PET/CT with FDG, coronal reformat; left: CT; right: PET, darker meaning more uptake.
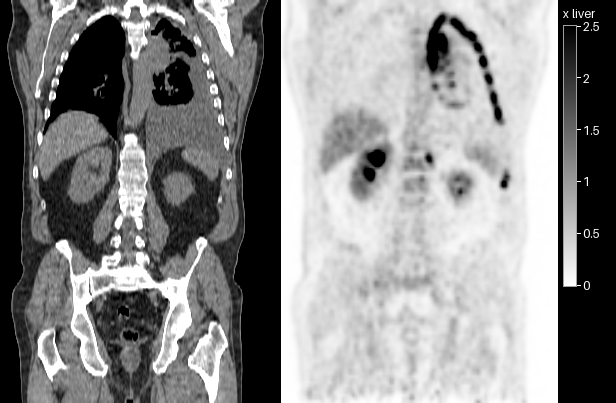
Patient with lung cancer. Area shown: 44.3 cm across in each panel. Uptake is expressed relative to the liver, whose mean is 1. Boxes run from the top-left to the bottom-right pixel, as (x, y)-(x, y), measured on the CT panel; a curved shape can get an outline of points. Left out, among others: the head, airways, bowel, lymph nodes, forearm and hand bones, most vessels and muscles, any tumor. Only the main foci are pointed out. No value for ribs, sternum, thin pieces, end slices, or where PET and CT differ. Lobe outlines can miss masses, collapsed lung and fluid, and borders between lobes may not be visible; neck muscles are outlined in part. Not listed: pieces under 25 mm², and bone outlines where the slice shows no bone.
The plane lies in the back part of the trunk.
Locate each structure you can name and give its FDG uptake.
Structures:
- Left kidney: (164, 172)-(194, 205); mean uptake 1.4 times the liver's
- Right kidney: (68, 147)-(111, 202); mean uptake 2.3 times the liver's
- Liver: (38, 112)-(107, 180); here 1.1 times the whole liver's mean
- Right lower lobe: (45, 56)-(123, 136); mean uptake 0.4 times the liver's
- Right upper lobe: (59, 16)-(124, 80); mean uptake 0.3 times the liver's
- Spleen: (181, 147)-(218, 180); mean uptake 0.9 times the liver's
- Aorta: (129, 47)-(152, 127); mean uptake 0.7 times the liver's
- Left deep back muscles: (146, 0)-(151, 2)
- Right deep back muscles: (116, 0)-(125, 5)
- Left gluteus medius: (197, 247)-(228, 324); mean uptake 0.3 times the liver's
- Right gluteus medius: (28, 250)-(64, 330); mean uptake 0.4 times the liver's
- Left gluteus minimus: (188, 278)-(204, 321)
- Right gluteus minimus: (66, 297)-(71, 311)
- Left psoas: (146, 191)-(166, 249); mean uptake 0.3 times the liver's
- Left iliopsoas: (166, 253)-(193, 277); mean uptake 0.4 times the liver's
- Right psoas: (95, 184)-(116, 240); mean uptake 0.3 times the liver's
- Right iliacus: (74, 253)-(88, 271)
- Left ilium, acetabulum and ischium: outline (199, 237) (204, 237) (206, 246) (201, 258) (198, 259) (192, 269) (185, 291) (190, 312) (190, 324) (184, 328) (184, 333) (176, 341) (177, 349) (173, 361) (168, 362) (165, 371) (162, 371) (161, 374) (156, 374) (153, 362) (159, 355) (166, 319) (171, 308) (169, 297) (165, 296) (166, 284) (168, 278) (174, 278) (177, 281) (178, 278) (184, 278) (188, 274) (198, 255) (196, 241) (199, 240); mean uptake 0.5 times the liver's
- Right ilium, acetabulum and ischium: outline (59, 241) (66, 241) (72, 256) (74, 271) (77, 275) (84, 275) (88, 269) (91, 269) (88, 275) (88, 293) (91, 299) (85, 303) (85, 311) (94, 334) (99, 358) (107, 366) (102, 377) (101, 374) (92, 374) (91, 371) (85, 368) (81, 358) (81, 341) (78, 336) (75, 336) (71, 327) (74, 311) (73, 287) (69, 262) (56, 249) (56, 244); mean uptake 0.6 times the liver's
- Sacrum: (90, 266)-(163, 296); mean uptake 0.8 times the liver's
- Left femur: (188, 322)-(226, 402); mean uptake 0.4 times the liver's
- Right femur: (38, 328)-(66, 380); mean uptake 0.2 times the liver's
- Left humerus: (215, 0)-(233, 8)
- Left scapula: outline (194, 0) (214, 0) (216, 6) (226, 9) (226, 24) (228, 25) (232, 55) (226, 52) (217, 28) (206, 15) (202, 15) (202, 12) (198, 11); mean uptake 0.4 times the liver's
- Right scapula: outline (51, 0) (75, 0) (75, 2) (74, 8) (69, 8) (65, 15) (58, 18) (55, 24) (52, 25) (47, 49) (44, 53) (42, 77) (38, 84) (39, 96) (36, 96) (37, 81) (42, 71) (44, 50) (48, 43) (48, 34) (50, 33) (52, 21); mean uptake 0.6 times the liver's
- Vertebrae (parts of 12 levels): (124, 0)-(144, 8) and (140, 3)-(157, 18) and (113, 6)-(129, 18) and (128, 22)-(132, 24) and (138, 22)-(143, 24) and (128, 25)-(145, 43) and (130, 41)-(143, 55) and (128, 134)-(132, 136) and (121, 137)-(142, 155) and (119, 156)-(146, 174) and (119, 175)-(146, 196) and (119, 197)-(143, 215) and (115, 216)-(121, 227) and (136, 219)-(141, 227) and (111, 234)-(120, 246) and (136, 237)-(143, 246) and (103, 253)-(119, 268) and (128, 253)-(148, 268); mean uptake 1.0 times the liver's
- Right ribs: outline (106, 6) (109, 6) (110, 9) (113, 9) (111, 15) (101, 15) (100, 18) (95, 18) (94, 21) (90, 21) (89, 24) (87, 24) (88, 19) (90, 19) (91, 16) (95, 16) (96, 12) (100, 12) (101, 9) (105, 9) and (122, 22)-(125, 27) and (71, 34)-(77, 43) and (61, 53)-(66, 61) and (56, 66)-(61, 74) and (51, 81)-(58, 86) and (49, 94)-(55, 99) and (45, 109)-(48, 118) and (38, 134)-(41, 146) and (33, 166)-(36, 177) and (41, 200)-(44, 208)
- Left ribs: outline (159, 6) (163, 6) (164, 9) (173, 9) (177, 16) (181, 16) (181, 18) (184, 19) (184, 24) (182, 24) (181, 21) (177, 21) (176, 18) (171, 18) (170, 15) (162, 15) (161, 11) (157, 11) and (146, 22)-(148, 27) and (194, 37)-(200, 46) and (202, 53)-(208, 65) and (207, 72)-(213, 80) and (210, 84)-(217, 93) and (215, 100)-(220, 108) and (218, 116)-(223, 124) and (224, 137)-(228, 149) and (226, 169)-(231, 177) and (218, 197)-(221, 202)
On PET there is increased uptake at (177, 191)-(180, 193), in or next to the left kidney (peak uptake 2.3 times the liver's mean). Increased uptake in or close to the right kidney lies at (82, 166)-(94, 180) and (85, 150)-(104, 168); highest among them: peak over 2.5 x liver, where the scale ends.
Increased uptake in the chest, left of the midline, next to a left rib and the aorta covers (144, 12)-(206, 74) (peak over 2.5 x liver, where the scale ends). Focal uptake in the lower chest or upper abdomen, left of the midline, next to a left rib, at (209, 91)-(220, 121): peak over 2.5 x liver, where the scale ends. There is a focus of increased uptake in the chest, left of the midline, next to a left rib (peak over 2.5 x liver, where the scale ends), at (203, 72)-(211, 86). There is a focus of increased uptake in the chest, left of the midline, next to the aorta (peak uptake 2.0 times the liver's mean), at (153, 84)-(157, 90). A focus of increased uptake lies in the chest, left of the midline, at (168, 81)-(173, 86); peak uptake 1.8 times the liver's mean. There is a focus of increased uptake in the chest, left of the midline (peak uptake 1.6 times the liver's mean), at (166, 72)-(172, 77).
Further areas of uptake in the abdomen or pelvis: (221, 175)-(225, 186) and (145, 156)-(150, 161); highest among them: peak over 2.5 x liver, where the scale ends.